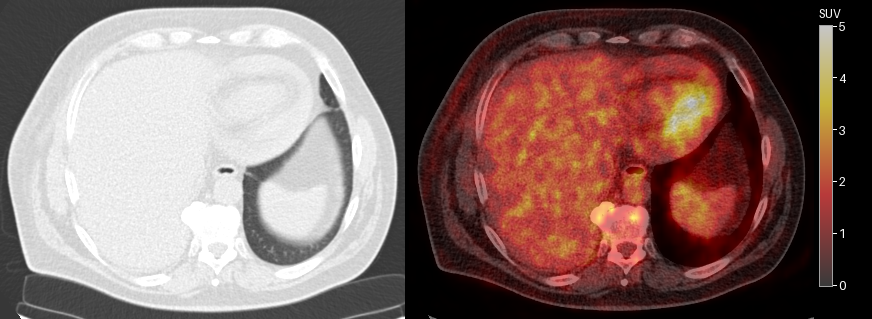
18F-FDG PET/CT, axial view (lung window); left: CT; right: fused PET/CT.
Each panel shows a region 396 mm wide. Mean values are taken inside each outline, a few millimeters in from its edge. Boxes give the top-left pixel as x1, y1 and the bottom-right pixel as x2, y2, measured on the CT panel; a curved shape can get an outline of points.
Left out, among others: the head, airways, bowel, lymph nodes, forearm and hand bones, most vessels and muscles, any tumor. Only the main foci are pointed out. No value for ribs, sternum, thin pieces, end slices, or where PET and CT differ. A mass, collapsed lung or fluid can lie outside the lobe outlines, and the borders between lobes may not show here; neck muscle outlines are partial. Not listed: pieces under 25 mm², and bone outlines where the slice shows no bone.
Level of the lung bases and upper abdomen.
| Structure | Location | Uptake |
|---|---|---|
| liver | x1=74 y1=51 x2=207 y2=269 | SUVmean 2.0 |
| left lower lobe | outline 325,110 341,110 349,130 352,190 343,219 333,238 308,258 284,265 265,261 253,252 245,236 243,174 247,167 262,164 289,150 | SUVmean 0.5, well below the liver |
| left upper lobe | x1=319 y1=74 x2=339 y2=110 | - |
| spleen | x1=263 y1=185 x2=326 y2=232 | SUVmean 2.3, above the liver |
| myocardium | x1=254 y1=90 x2=295 y2=143 | peak above SUV 5, the top of the scale |
| right ventricle | x1=216 y1=80 x2=281 y2=123 | SUVmean 2.1, similar to the liver |
| aorta | x1=214 y1=177 x2=242 y2=204 | SUVmean 2.1, similar to the liver |
| inferior vena cava | x1=187 y1=148 x2=206 y2=176 | SUVmean 1.5, below the liver |
| left deep back muscles | x1=222 y1=264 x2=267 y2=286 | SUVmean 0.5 |
| right deep back muscles | x1=170 y1=265 x2=210 y2=290 | SUVmean 0.8 |
| vertebrae (parts of three levels) | x1=183 y1=204 x2=239 y2=235 and x1=217 y1=238 x2=236 y2=255 and x1=200 y1=247 x2=211 y2=255 and x1=198 y1=255 x2=234 y2=272 and x1=212 y1=279 x2=217 y2=284 | - |
| right ribs | outline 82,79 89,79 79,97 72,136 68,139 66,136 68,110 and x1=66 y1=173 x2=78 y2=204 and x1=77 y1=227 x2=105 y2=264 and x1=191 y1=240 x2=198 y2=254 and x1=136 y1=274 x2=169 y2=285 | - |
| left ribs | outline 324,59 343,90 344,101 334,92 320,67 320,60 and x1=353 y1=137 x2=359 y2=166 and x1=344 y1=197 x2=356 y2=230 and x1=236 y1=239 x2=245 y2=255 and x1=276 y1=259 x2=319 y2=278 | - |